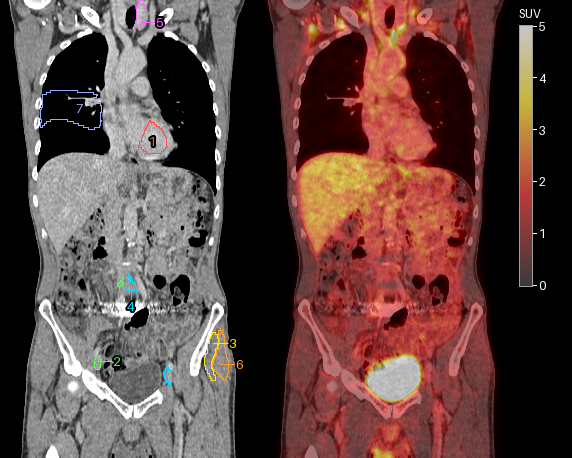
PET/CT with FDG, coronal view; left: CT; right: fused PET/CT.
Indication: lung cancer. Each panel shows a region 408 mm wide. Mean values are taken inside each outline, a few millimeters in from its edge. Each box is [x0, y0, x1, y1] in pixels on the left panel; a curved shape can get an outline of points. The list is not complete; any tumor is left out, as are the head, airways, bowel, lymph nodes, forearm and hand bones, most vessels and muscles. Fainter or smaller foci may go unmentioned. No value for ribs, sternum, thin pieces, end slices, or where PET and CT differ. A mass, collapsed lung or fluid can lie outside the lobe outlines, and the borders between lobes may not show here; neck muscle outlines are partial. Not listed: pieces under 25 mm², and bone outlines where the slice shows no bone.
The plane lies in the middle of the trunk.
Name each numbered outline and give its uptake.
1: left ventricle, SUVmean 2.0
2: right iliac or femoral vein
3: left gluteus minimus, SUVmean 0.9
4: left iliac or femoral vein
5: left thyroid lobe, SUVmean 1.7 away from the focus
6: left gluteus medius, SUVmean 0.8
7: right middle lobe, SUVmean 0.6
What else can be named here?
Urinary bladder: [109, 362, 160, 401]; peak above SUV 5, the top of the scale
Liver: [38, 154, 127, 252] and [147, 163, 166, 172]; SUVmean 2.9
Left lower lobe: [164, 133, 215, 190]; SUVmean 0.4
Right lower lobe: [37, 120, 107, 168]; SUVmean 0.5
Left upper lobe: [147, 36, 214, 147]; SUVmean 0.5
Right upper lobe: [43, 34, 107, 93]; SUVmean 0.5
Pancreas: [146, 186, 165, 207]; SUVmean 2.0
Stomach: [158, 167, 191, 202]; SUVmean 1.9
Right thyroid lobe: [116, 0, 125, 25]; SUVmean 1.8
Myocardium: outline 153,116 162,118 170,126 175,139 176,145 173,153 164,159 143,159 139,157 135,149 135,146 137,146 146,154 161,154 166,149 167,137 162,128 154,121 151,121; SUVmean 1.6
Left atrium: [124, 116, 148, 145]; SUVmean 1.9
Right atrium: [102, 109, 124, 147]; SUVmean 1.8
Aorta: [115, 51, 145, 85] and [124, 205, 137, 243] and [120, 105, 138, 115] and [119, 90, 126, 97]; SUVmean 2.1
Left iliac artery: [135, 272, 145, 297]
Left external iliac artery: [167, 360, 173, 369]
Right iliac artery: [116, 291, 124, 305]
Right external iliac artery: [94, 347, 98, 356]
Inferior vena cava: [103, 188, 122, 256] and [101, 145, 124, 174]; SUVmean 2.1
Portal and splenic vein: [84, 193, 87, 196] and [145, 195, 148, 200]
Pulmonary artery: [127, 77, 149, 97]; SUVmean 2.0
Right gluteus medius: [31, 332, 45, 380]; SUVmean 0.8
Right gluteus minimus: [45, 321, 58, 371]; SUVmean 0.8
Left iliopsoas: outline 206,319 206,327 188,360 189,376 200,394 196,408 190,410 185,403 183,392 177,384 174,374 174,362 180,347 197,333; SUVmean 0.9
Right iliopsoas: [58, 321, 98, 369] and [59, 398, 77, 418]; SUVmean 1.0
Left ilium: outline 216,302 222,306 222,314 209,334 206,350 201,355 197,373 191,374 191,357 207,329 212,306; SUVmean 1.1
Left pubic bone: [134, 390, 161, 418]; SUVmean 1.5
Right ilium, acetabulum and pubic bone: outline 43,298 48,300 56,326 60,333 63,334 81,369 93,374 98,381 105,383 107,388 112,390 120,400 125,404 131,405 131,412 128,418 125,418 108,399 101,399 91,389 87,388 80,373 72,374 65,371 64,355 59,348 54,330 39,309; SUVmean 1.2
Left clavicle: [158, 8, 171, 23]; SUVmean 1.2
Right clavicle: [81, 8, 98, 25]; SUVmean 1.0
Right femur: [67, 377, 77, 393] and [45, 445, 58, 457]
Right humerus: [24, 0, 49, 8]; SUVmean 0.5
Right ribs: [78, 30, 91, 37] and [61, 41, 69, 48] and [47, 56, 54, 65] and [40, 73, 45, 83] and [35, 98, 41, 108] and [34, 118, 39, 129] and [35, 141, 40, 155] and [32, 167, 36, 179] and [33, 195, 37, 205] and [42, 229, 45, 236]
Left ribs: [164, 32, 177, 40] and [188, 45, 195, 53] and [202, 62, 208, 72] and [209, 81, 214, 91] and [213, 103, 217, 113] and [215, 126, 220, 138] and [215, 150, 219, 162] and [216, 176, 219, 189] and [214, 206, 218, 217] and [209, 238, 212, 245]
Focal uptake at the edge of the left thyroid lobe, at [140, 24, 145, 31]: peak SUV 4.8 in this picture. There is a focus of increased uptake in the chest, near the midline (peak SUV 4.7 in this picture), at [131, 32, 138, 42].